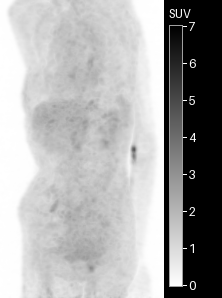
FDG PET of the trunk, maximum intensity projection, seen from 60° left of the front (left anterior oblique), from the shoulders to the upper thighs; darker means more uptake.
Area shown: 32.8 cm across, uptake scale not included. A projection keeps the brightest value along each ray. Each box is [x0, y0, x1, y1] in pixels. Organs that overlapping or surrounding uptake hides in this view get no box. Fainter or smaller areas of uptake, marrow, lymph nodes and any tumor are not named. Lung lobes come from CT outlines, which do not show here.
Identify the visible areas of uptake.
From top to bottom:
Spleen: [110, 94, 132, 132]; projected value about SUV 1.6
Liver: [28, 99, 92, 157]; projected value about SUV 1.9
Left kidney: [98, 110, 123, 148]; peak SUV 2.8 in this picture